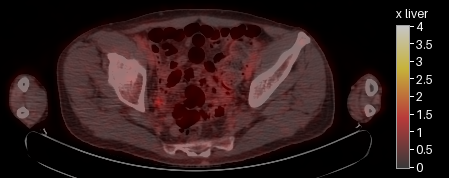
18F-FDG PET/CT, axial slice; fused image.
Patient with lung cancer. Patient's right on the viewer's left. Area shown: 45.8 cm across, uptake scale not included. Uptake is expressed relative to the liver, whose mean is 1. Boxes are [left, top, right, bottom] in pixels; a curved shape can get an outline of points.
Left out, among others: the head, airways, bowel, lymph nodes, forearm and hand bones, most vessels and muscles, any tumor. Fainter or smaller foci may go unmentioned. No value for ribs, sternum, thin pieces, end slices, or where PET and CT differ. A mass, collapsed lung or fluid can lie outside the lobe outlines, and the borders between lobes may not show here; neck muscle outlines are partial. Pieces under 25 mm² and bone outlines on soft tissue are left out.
The slice passes through the pelvis.
| Structure | Location | Uptake |
|---|---|---|
| left external iliac artery | [247, 50, 254, 60] | - |
| right external iliac artery | [138, 41, 144, 48] | - |
| left external iliac vein | [245, 60, 250, 77] | - |
| right external iliac vein | [146, 51, 155, 66] | - |
| left gluteus maximus | [235, 113, 308, 151] | mean uptake 0.3 times the liver's |
| right gluteus maximus | [74, 102, 162, 152] | mean uptake 0.3 times the liver's |
| left gluteus medius | [264, 56, 323, 114] | mean uptake 0.3 times the liver's |
| right gluteus medius | [64, 54, 99, 106] | mean uptake 0.3 times the liver's |
| left gluteus minimus | outline 305,46 310,48 313,55 301,75 287,90 273,97 272,93 294,68 298,54 | mean uptake 0.3 times the liver's |
| right gluteus minimus | outline 89,51 96,55 115,99 105,95 91,77 87,67 | mean uptake 0.3 times the liver's |
| left iliopsoas | [249, 34, 295, 73] | mean uptake 0.3 times the liver's |
| right iliopsoas | [98, 33, 144, 63] | mean uptake 0.3 times the liver's |
| left ilium | outline 300,32 309,38 309,42 300,49 288,73 268,97 258,106 251,106 249,93 252,82 292,48 | mean uptake 0.4 times the liver's |
| right ilium and acetabulum | [108, 53, 145, 111] | mean uptake 0.5 times the liver's |
| sacrum | [164, 136, 233, 156] | mean uptake 0.5 times the liver's |